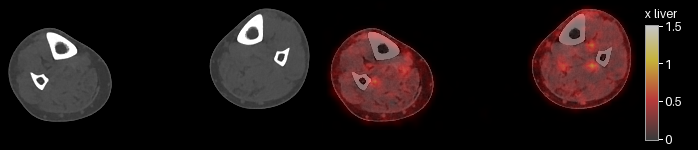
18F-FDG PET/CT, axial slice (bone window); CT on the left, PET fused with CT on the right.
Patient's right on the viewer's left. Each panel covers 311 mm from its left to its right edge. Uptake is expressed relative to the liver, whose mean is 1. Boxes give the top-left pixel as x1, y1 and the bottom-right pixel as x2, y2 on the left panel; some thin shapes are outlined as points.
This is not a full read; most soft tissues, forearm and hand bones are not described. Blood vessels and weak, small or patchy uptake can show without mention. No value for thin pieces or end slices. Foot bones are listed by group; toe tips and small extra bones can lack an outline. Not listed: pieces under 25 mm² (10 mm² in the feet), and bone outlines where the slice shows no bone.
Lower legs.
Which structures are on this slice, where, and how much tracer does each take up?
On this slice:
Left fibula: x1=274 y1=46 x2=290 y2=65
Right fibula: x1=30 y1=71 x2=47 y2=88
Left tibia: x1=237 y1=13 x2=264 y2=45; mean uptake 0.1 times the liver's
Right tibia: x1=45 y1=31 x2=76 y2=59; mean uptake 0.1 times the liver's